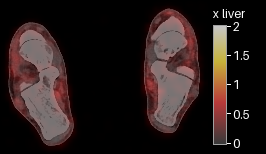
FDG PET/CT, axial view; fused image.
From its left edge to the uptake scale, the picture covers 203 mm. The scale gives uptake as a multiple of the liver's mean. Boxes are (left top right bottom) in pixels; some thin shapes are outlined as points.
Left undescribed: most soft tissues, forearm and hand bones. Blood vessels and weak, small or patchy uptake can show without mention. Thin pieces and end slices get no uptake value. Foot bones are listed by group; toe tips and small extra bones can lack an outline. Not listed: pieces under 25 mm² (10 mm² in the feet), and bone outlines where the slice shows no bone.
The slice passes through the ankles or feet.
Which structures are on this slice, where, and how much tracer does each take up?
Anatomy and uptake:
- Left tarsal bones: (152 17 194 125); mean uptake 0.1 times the liver's
- Right tarsal bones: (18 31 68 139); mean uptake 0.1 times the liver's